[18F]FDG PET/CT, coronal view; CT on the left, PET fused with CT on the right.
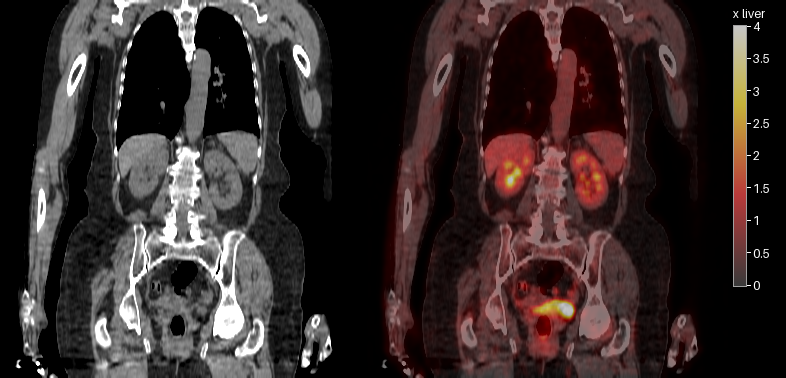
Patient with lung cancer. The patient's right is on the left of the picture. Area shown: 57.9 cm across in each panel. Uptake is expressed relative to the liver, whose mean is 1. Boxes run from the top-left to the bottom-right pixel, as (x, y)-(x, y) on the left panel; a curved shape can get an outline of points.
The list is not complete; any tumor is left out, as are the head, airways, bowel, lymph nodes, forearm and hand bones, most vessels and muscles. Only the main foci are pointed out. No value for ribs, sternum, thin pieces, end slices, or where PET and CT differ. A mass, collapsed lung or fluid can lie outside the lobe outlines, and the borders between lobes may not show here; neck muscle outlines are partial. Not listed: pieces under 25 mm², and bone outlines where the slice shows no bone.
The plane lies in the back part of the trunk.
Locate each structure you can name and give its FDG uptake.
| Structure | Location | Uptake |
|---|---|---|
| left kidney | (204, 150)-(242, 208) | about 1.4 x liver |
| right kidney | (129, 147)-(168, 199) | about 1.6 x liver |
| liver | (119, 134)-(164, 177) | mean uptake on this slice 1.1 times the whole liver's mean |
| lower lobe of the left lung | (203, 56)-(258, 136) and (195, 41)-(201, 46) | about 0.3 x liver |
| lower lobe of the right lung | (117, 56)-(188, 146) | about 0.2 x liver |
| upper lobe of the left lung | (195, 9)-(251, 77) | about 0.2 x liver |
| upper lobe of the right lung | (125, 12)-(181, 77) | about 0.2 x liver |
| spleen | (218, 131)-(257, 174) | about 0.8 x liver |
| aorta | (185, 50)-(210, 140) | about 0.7 x liver |
| left paraspinal muscles | (189, 0)-(202, 5) | - |
| right paraspinal muscles | (166, 0)-(180, 8) | - |
| right gluteus maximus | (92, 269)-(110, 308) | about 0.4 x liver |
| left gluteus medius | (237, 241)-(269, 315) | about 0.3 x liver |
| right gluteus medius | (112, 228)-(133, 283) | about 0.4 x liver |
| left gluteus minimus | (236, 287)-(244, 305) | - |
| left psoas muscle | (200, 178)-(214, 221) | about 0.3 x liver |
| right psoas muscle | (152, 175)-(168, 215) | about 0.4 x liver |
| left iliac bone and acetabulum | (213, 231)-(244, 336) | about 0.4 x liver |
| left ischiopubic ramus and ischium | (200, 344)-(207, 358) | - |
| right iliac bone and acetabulum | (119, 225)-(146, 333) | about 0.6 x liver |
| right ischiopubic ramus and ischium | (144, 337)-(150, 352) | - |
| sacrum | (145, 234)-(221, 274) | about 0.5 x liver |
| left femur | (236, 319)-(263, 358) and (224, 312)-(243, 333) | about 0.3 x liver |
| right femur | (95, 319)-(110, 349) | - |
| left humerus | (294, 44)-(309, 77) | about 0.2 x liver |
| right humerus | (67, 53)-(85, 96) | about 0.2 x liver |
| left scapula | outline (240, 0) (248, 0) (249, 3) (254, 3) (258, 15) (266, 16) (265, 21) (261, 21) (259, 24) (253, 6) (245, 5) (245, 3) (240, 2) | - |
| right scapula | outline (114, 0) (147, 0) (147, 2) (131, 2) (130, 5) (125, 5) (121, 12) (121, 24) (114, 24) (112, 16) (117, 16) (119, 11) (117, 3) | - |
| vertebrae (parts of 11 levels) | (182, 0)-(187, 5) and (199, 0)-(205, 8) and (164, 6)-(171, 11) and (173, 6)-(196, 11) and (177, 12)-(194, 33) and (180, 34)-(194, 46) and (185, 47)-(194, 58) and (183, 147)-(190, 152) and (176, 153)-(195, 171) and (169, 172)-(198, 190) and (170, 191)-(195, 208) and (163, 209)-(175, 221) and (188, 209)-(205, 221) and (161, 219)-(176, 233) and (191, 222)-(212, 236) | about 0.7 x liver |
| right ribs | (173, 16)-(176, 21) and (134, 25)-(139, 33) and (128, 41)-(131, 49) and (123, 59)-(126, 68) and (121, 72)-(124, 80) and (119, 84)-(122, 96) and (117, 103)-(120, 108) and (114, 119)-(116, 130) and (114, 147)-(116, 155) and (117, 175)-(118, 180) | - |
| left ribs | (210, 3)-(214, 5) and (196, 9)-(201, 11) and (234, 16)-(241, 24) and (243, 31)-(247, 36) and (248, 44)-(250, 52) and (252, 62)-(255, 71) and (254, 78)-(257, 90) and (255, 97)-(258, 105) and (258, 119)-(261, 127) and (258, 147)-(260, 155) | - |
Increased uptake in or close to the left kidney lies at (214, 156)-(218, 158), (228, 172)-(233, 180) and (232, 184)-(233, 190); highest among them: up to 2.6 x liver. Increased uptake in or close to the right kidney lies at (138, 166)-(155, 186), (139, 162)-(146, 168) and (159, 159)-(161, 161); brightest of these: peak above the display maximum of 4 x liver.
There is increased uptake at (167, 300)-(208, 318) (peak above the display maximum of 4 x liver).